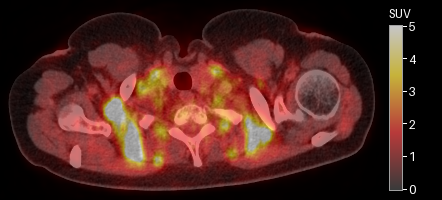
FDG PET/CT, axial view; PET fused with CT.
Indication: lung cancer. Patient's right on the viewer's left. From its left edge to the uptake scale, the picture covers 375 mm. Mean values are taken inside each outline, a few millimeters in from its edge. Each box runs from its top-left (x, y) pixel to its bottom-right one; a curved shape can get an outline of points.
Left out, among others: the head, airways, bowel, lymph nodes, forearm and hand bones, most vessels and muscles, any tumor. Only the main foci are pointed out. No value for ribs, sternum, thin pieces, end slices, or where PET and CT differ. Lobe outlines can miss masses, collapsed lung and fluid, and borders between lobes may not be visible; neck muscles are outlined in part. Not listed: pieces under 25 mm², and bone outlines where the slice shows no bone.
Lower neck and top of the chest.
Left thyroid lobe: (187, 67) to (204, 91). Right thyroid lobe at (166, 67) to (186, 88). The left deep back muscles are at (200, 136) to (225, 160), SUVmean about 1.4. Right deep back muscles (157, 139) to (187, 161): SUVmean about 1.4. The left clavicle is at outline (251, 87) (265, 101) (277, 125) (276, 129) (269, 127) (259, 115) (251, 97). The right clavicle is at (120, 74) to (135, 101). The left humerus is at (295, 70) to (340, 121), SUVmean about 0.5. Right humerus: (57, 102) to (78, 118). The left scapula is at (273, 96) to (308, 125) and (312, 132) to (334, 146), SUVmean about 1.3. The right scapula is at (58, 107) to (110, 135) and (69, 145) to (80, 166), SUVmean about 1.5. Vertebra, (174, 104) to (205, 124) and outline (205, 125) (213, 125) (214, 129) (201, 137) (197, 144) (197, 157) (200, 161) (200, 165) (197, 166) (194, 165) (188, 145) (168, 130) (177, 129) (193, 138), SUVmean about 2.4. The right rib is at (139, 115) to (153, 128). The left rib is at (217, 110) to (240, 123).
Increased uptake in the lower neck, right of the midline covers (104, 98) to (143, 162) (peak over SUV 5, where the scale ends). There is a focus of increased uptake in the lower neck, left of the midline, next to the left clavicle (peak over SUV 5, where the scale ends), at (245, 116) to (271, 152). There is a focus of increased uptake in the lower neck, right of the midline (peak SUV 4.5 in this picture), at (151, 70) to (158, 81). Focal uptake in the lower neck, left of the midline, at (213, 69) to (219, 73): peak SUV 4.4 in this picture. Focal uptake in the lower neck, right of the midline, next to the right clavicle, at (139, 85) to (145, 90): peak SUV 4.2 in this picture.